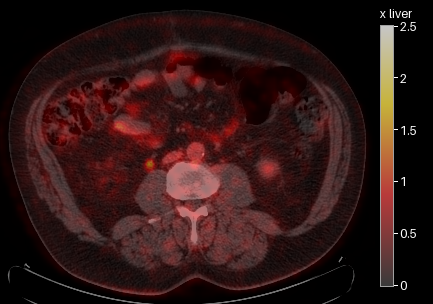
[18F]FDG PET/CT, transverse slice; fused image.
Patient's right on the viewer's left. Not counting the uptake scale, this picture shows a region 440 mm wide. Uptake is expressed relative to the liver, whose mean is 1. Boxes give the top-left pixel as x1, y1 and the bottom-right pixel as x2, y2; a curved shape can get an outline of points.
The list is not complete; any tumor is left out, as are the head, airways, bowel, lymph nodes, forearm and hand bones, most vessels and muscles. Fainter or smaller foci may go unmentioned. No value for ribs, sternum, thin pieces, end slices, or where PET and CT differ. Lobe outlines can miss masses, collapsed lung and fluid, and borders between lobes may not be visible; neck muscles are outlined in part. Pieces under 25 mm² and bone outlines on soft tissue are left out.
Abdominal level.
[{"structure": "left kidney", "location": "x1=256 y1=159 x2=278 y2=177"}, {"structure": "aorta", "location": "x1=187 y1=143 x2=203 y2=160", "uptake": "about 0.8 x liver"}, {"structure": "IVC", "location": "x1=164 y1=152 x2=180 y2=162"}, {"structure": "left paraspinal muscles", "location": "x1=200 y1=217 x2=264 y2=265", "uptake": "about 0.3 x liver"}, {"structure": "right paraspinal muscles", "location": "x1=125 y1=220 x2=189 y2=264", "uptake": "about 0.3 x liver"}, {"structure": "left psoas muscle", "location": "x1=220 y1=165 x2=250 y2=206", "uptake": "about 0.3 x liver"}, {"structure": "right psoas muscle", "location": "x1=139 y1=172 x2=165 y2=211", "uptake": "about 0.3 x liver"}, {"structure": "vertebra", "location": "x1=167 y1=163 x2=218 y2=199 and outline 202,207 205,208 206,214 200,214 196,218 196,239 193,241 191,239 191,219 188,216 182,216 180,210 186,209 194,212"}]